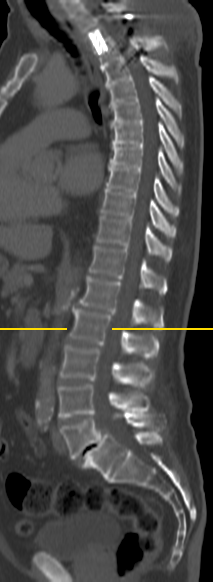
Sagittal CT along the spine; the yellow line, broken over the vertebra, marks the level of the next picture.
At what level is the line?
Level: L2.
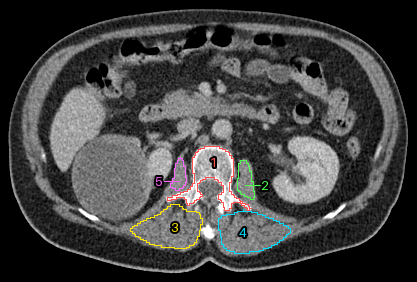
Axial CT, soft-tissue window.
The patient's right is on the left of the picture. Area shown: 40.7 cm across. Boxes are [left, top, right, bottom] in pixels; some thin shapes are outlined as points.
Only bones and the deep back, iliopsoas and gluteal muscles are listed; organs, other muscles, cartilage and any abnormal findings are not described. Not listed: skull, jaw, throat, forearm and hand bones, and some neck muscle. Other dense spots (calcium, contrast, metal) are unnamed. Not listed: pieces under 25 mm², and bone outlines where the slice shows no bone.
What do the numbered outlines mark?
1: L2 vertebra
2: left psoas
3: right deep back muscles
4: left deep back muscles
5: right psoas
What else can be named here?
Part of L1: [204, 226, 213, 236]
Right rib: [78, 209, 97, 219]
Left rib: [326, 204, 345, 216]